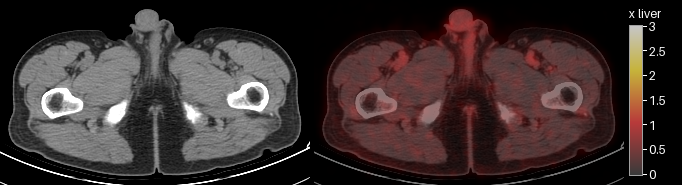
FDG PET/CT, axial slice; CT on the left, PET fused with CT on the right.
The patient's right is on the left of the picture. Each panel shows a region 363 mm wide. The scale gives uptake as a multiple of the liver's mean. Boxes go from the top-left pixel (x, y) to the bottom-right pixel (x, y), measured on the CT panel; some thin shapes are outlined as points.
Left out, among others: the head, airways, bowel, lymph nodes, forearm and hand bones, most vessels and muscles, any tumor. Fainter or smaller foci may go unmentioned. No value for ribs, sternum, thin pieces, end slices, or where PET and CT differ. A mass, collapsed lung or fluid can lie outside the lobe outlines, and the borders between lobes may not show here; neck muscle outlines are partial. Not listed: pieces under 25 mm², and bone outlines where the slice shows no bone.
Pelvic level.
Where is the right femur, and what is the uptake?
At (41, 87) to (82, 118); mean uptake 0.3 times the liver's.
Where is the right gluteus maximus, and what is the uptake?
At (35, 124) to (130, 161); mean uptake 0.3 times the liver's.
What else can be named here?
Right ischium: (106, 101) to (126, 124)
Left gluteus maximus: (184, 119) to (274, 159); mean uptake 0.3 times the liver's
Left femur: (226, 82) to (268, 111); mean uptake 0.2 times the liver's
Left inferior pubic (ischiopubic) ramus and ischium: (184, 103) to (200, 122)